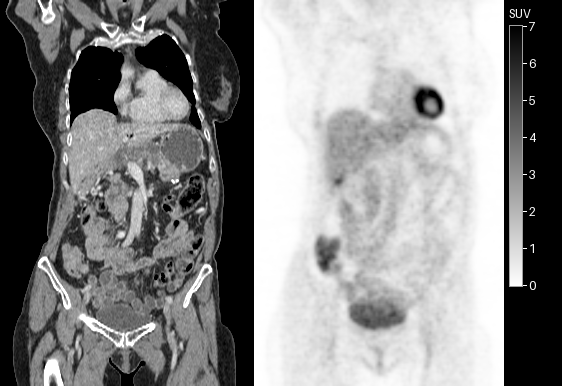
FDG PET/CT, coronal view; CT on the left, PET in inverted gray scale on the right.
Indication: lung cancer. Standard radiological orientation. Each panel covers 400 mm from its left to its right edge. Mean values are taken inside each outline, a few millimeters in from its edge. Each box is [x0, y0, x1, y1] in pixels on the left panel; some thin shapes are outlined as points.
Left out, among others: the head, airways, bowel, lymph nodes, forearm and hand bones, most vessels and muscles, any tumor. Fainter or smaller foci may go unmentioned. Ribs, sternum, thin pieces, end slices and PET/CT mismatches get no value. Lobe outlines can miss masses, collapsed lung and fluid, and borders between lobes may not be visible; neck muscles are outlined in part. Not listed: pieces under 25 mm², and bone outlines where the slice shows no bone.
The plane lies in the front part of the trunk.
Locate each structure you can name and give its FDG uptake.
Outlined structures:
Bladder: [96, 298, 150, 331]; SUV up to 5.3 here
Liver: [68, 109, 177, 190]; mean SUV 2.6
Middle lobe of the right lung: [68, 82, 117, 119]; mean SUV 0.4, well below the liver
Upper lobe of the left lung: [136, 36, 194, 104] and [189, 107, 199, 125]; mean SUV 0.5, well below the liver
Upper lobe of the right lung: [70, 47, 122, 83]; mean SUV 0.4, well below the liver
Pancreas: [136, 148, 163, 168]; mean SUV 1.3, below the liver
Stomach with its contents: [158, 126, 202, 181] and [140, 144, 150, 151]; mean SUV 1.3, below the liver
Heart muscle: [158, 86, 190, 121]; mean SUV 5.9, well above the liver
Right atrium: [112, 82, 129, 115]; mean SUV 1.6, below the liver
Left ventricle: [166, 94, 185, 117]; mean SUV 4.1, above the liver
Right ventricle: [130, 75, 167, 123]; mean SUV 2.0, below the liver
Aorta: [130, 189, 141, 229] and [121, 66, 132, 78]; mean SUV 2.0, below the liver
Left external iliac artery: [166, 296, 171, 303]
Left common iliac artery: [135, 230, 139, 235]
Right common iliac artery: [122, 230, 134, 246]
Right iliac artery: [81, 285, 90, 291]
Left external iliac or femoral vein: [163, 302, 170, 334]
Right external iliac vein: [83, 290, 90, 304]
Portal or splenic vein: [127, 163, 137, 170] and [123, 137, 129, 141]
Pulmonary artery: [144, 69, 155, 74]
Right gluteus medius: [29, 281, 43, 319]; mean SUV 0.7
Left gluteus minimus: [198, 279, 206, 299]
Right gluteus minimus: [42, 272, 55, 316]; mean SUV 0.8
Left iliopsoas muscle: [171, 274, 196, 338]; mean SUV 1.0
Right iliopsoas muscle: outline 57,274 80,292 82,296 82,308 80,310 74,310 72,302 and [58, 324, 74, 344]; mean SUV 0.9
Left pubis: [125, 322, 154, 346]; mean SUV 1.2
Left iliac bone: outline 203,264 209,264 211,271 204,275 199,286 190,294 186,306 183,306 185,296 193,286; mean SUV 0.9
Right pubis: outline 81,313 86,317 96,319 116,332 120,332 122,334 122,346 116,346 110,338 91,329 82,319 78,318; mean SUV 1.4
Right iliac bone: outline 41,257 47,257 53,273 66,292 69,308 65,308 62,303 61,292 54,288 50,275 39,267 38,260; mean SUV 0.9
Left clavicle: [133, 17, 144, 33]
Right clavicle: [101, 22, 117, 36]; mean SUV 0.7
Right femur: [43, 358, 62, 385]; mean SUV 0.6
Right humerus: [38, 0, 53, 23]; mean SUV 0.6
Sternum: [112, 32, 143, 46]
Right ribs: [90, 39, 96, 44] and [76, 51, 80, 59] and [67, 69, 70, 78] and [65, 84, 67, 93] and [65, 99, 68, 110] and [66, 116, 68, 126] and [67, 133, 70, 145] and [64, 154, 66, 164]
Left ribs: [158, 30, 162, 33] and [172, 36, 176, 42] and [186, 54, 190, 65] and [191, 73, 195, 81] and [193, 90, 197, 98] and [197, 111, 202, 121] and [204, 129, 208, 141] and [209, 157, 214, 168]
There is also increased uptake at [64, 240, 81, 269] (SUV up to 5.9 here), outside the named organs. Uptake is also increased at [81, 178, 86, 183] (SUV up to 4.9 here).